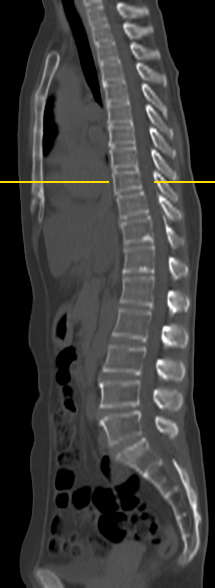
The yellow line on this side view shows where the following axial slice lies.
The slice is at T9.
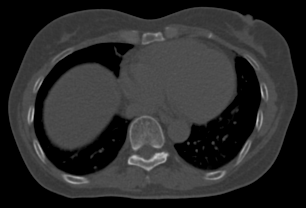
Transverse CT slice, bone window.
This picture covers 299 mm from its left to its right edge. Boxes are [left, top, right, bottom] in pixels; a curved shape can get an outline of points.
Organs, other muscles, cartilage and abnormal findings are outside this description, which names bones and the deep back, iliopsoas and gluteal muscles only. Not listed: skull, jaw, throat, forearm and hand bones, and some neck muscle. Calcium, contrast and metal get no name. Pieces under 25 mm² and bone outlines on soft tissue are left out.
T9 vertebra: [129, 117, 163, 151] and [127, 154, 166, 169]. Left 5th rib at [245, 56, 259, 69]. The left 6th rib is at [260, 84, 267, 101]. Left 7th rib: [256, 112, 262, 131]. Left 8th rib: [236, 141, 250, 164]. The left 9th rib is at [203, 172, 224, 179]. Right 5th rib: [52, 48, 71, 61]. Right 6th rib: [34, 78, 42, 92]. Right 7th rib: [28, 107, 33, 124]. Right 8th rib: [34, 141, 45, 163]. The right 9th rib is at [63, 175, 88, 183]. Sternum: [142, 32, 163, 43]. The left deep back muscles are at [154, 167, 198, 186]. The right deep back muscles are at [105, 167, 144, 186].